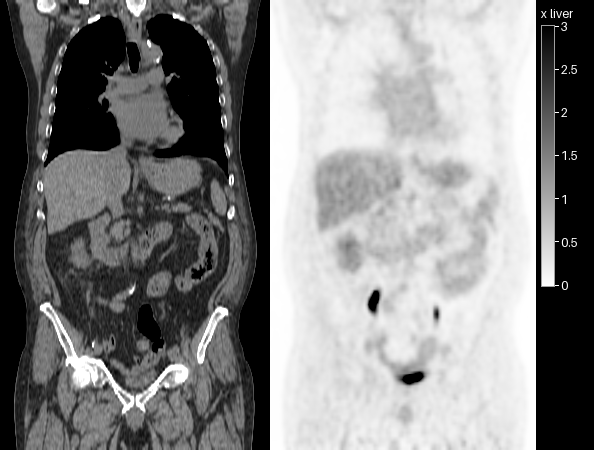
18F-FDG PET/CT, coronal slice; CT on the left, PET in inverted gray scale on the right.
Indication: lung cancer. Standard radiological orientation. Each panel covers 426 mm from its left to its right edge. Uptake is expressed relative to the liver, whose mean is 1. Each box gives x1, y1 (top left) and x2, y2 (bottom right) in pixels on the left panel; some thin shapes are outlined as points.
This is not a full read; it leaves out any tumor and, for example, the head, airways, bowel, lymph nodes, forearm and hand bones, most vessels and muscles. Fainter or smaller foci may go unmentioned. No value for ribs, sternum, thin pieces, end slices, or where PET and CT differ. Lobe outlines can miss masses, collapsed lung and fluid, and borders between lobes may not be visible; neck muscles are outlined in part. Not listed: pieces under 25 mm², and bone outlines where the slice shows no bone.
The plane lies in the middle of the trunk.
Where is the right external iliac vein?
At x1=94 y1=344 x2=101 y2=355.
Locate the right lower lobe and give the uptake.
At x1=45 y1=119 x2=118 y2=165; mean uptake 0.2 times the liver's.
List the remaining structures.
Left acetabulum and pubic bone: outline 169,366 184,366 187,372 184,380 181,380 180,383 175,383 174,386 158,386 155,393 143,403 143,411 142,408 138,408 136,405 137,394 147,391 148,387 154,384; mean uptake 0.4 times the liver's
Liver: x1=44 y1=150 x2=110 y2=233 and x1=118 y1=162 x2=130 y2=193; here 1.1 times the whole liver's mean
Right femur: x1=73 y1=369 x2=90 y2=386
Right iliac artery: x1=114 y1=284 x2=133 y2=302
Left lower lobe: x1=156 y1=134 x2=227 y2=171; mean uptake 0.2 times the liver's
Left iliopsoas: outline 205,319 209,319 209,324 195,350 195,368 190,368 189,365 184,365 183,361 179,361 177,356 184,341 192,340 193,334 199,330 and x1=196 y1=375 x2=210 y2=411; mean uptake 0.2 times the liver's
Right kidney: x1=69 y1=237 x2=90 y2=268
Right upper lobe: x1=57 y1=19 x2=124 y2=96; mean uptake 0.2 times the liver's
Stomach: x1=143 y1=156 x2=201 y2=196; mean uptake 0.9 times the liver's
Right external iliac artery: x1=92 y1=341 x2=96 y2=346
Left external iliac artery: x1=174 y1=347 x2=178 y2=352
Left external iliac or femoral vein: x1=168 y1=350 x2=176 y2=361
Right humerus: x1=37 y1=0 x2=55 y2=11; mean uptake 0.4 times the liver's
Left ilium: outline 218,306 227,309 226,315 223,315 216,322 212,336 206,344 202,361 198,361 197,353 202,343 202,337 206,333 213,312; mean uptake 0.4 times the liver's
Spleen: x1=211 y1=181 x2=225 y2=215; mean uptake 0.7 times the liver's
Right clavicle: x1=80 y1=0 x2=88 y2=2
Aorta: x1=144 y1=47 x2=161 y2=58 and x1=131 y1=244 x2=138 y2=265; mean uptake 0.7 times the liver's
Right ribs: x1=89 y1=16 x2=99 y2=24 and x1=59 y1=47 x2=65 y2=55 and x1=55 y1=66 x2=61 y2=74 and x1=51 y1=87 x2=56 y2=96 and x1=49 y1=106 x2=54 y2=115 and x1=46 y1=125 x2=50 y2=136 and x1=43 y1=150 x2=47 y2=161 and x1=37 y1=181 x2=42 y2=190
Left upper lobe: x1=148 y1=16 x2=223 y2=140; mean uptake 0.2 times the liver's
Inferior vena cava: x1=105 y1=137 x2=130 y2=218; mean uptake 0.8 times the liver's
Right gluteus minimus: x1=45 y1=319 x2=58 y2=365; mean uptake 0.4 times the liver's
Right middle lobe: x1=52 y1=94 x2=112 y2=133; mean uptake 0.2 times the liver's
Urinary bladder: x1=125 y1=372 x2=156 y2=386; peak over 3 x liver, where the scale ends
Pulmonary artery: x1=113 y1=69 x2=162 y2=96; mean uptake 0.8 times the liver's
Myocardium: x1=161 y1=116 x2=184 y2=146; mean uptake 0.6 times the liver's
Left gluteus minimus: x1=209 y1=325 x2=225 y2=371; mean uptake 0.2 times the liver's
Vertebrae (parts of two levels): x1=126 y1=0 x2=145 y2=8 and x1=132 y1=9 x2=139 y2=15
Left atrium: x1=117 y1=94 x2=167 y2=140; mean uptake 0.8 times the liver's
Left ventricle: x1=163 y1=125 x2=168 y2=133
Right iliopsoas: outline 60,316 66,319 76,331 79,331 86,346 91,350 91,355 78,355 67,331 64,330 and x1=58 y1=384 x2=74 y2=415; mean uptake 0.3 times the liver's
Right gluteus medius: x1=32 y1=325 x2=47 y2=368; mean uptake 0.3 times the liver's
Left ribs: x1=173 y1=12 x2=184 y2=21 and x1=207 y1=41 x2=213 y2=49 and x1=213 y1=56 x2=219 y2=65 and x1=216 y1=78 x2=221 y2=83 and x1=219 y1=97 x2=224 y2=105 and x1=221 y1=116 x2=226 y2=127 and x1=224 y1=144 x2=229 y2=155 and x1=229 y1=175 x2=233 y2=186 and x1=228 y1=206 x2=234 y2=215
Pancreas: x1=111 y1=222 x2=128 y2=240 and x1=166 y1=203 x2=191 y2=211
Portal and splenic vein: x1=162 y1=203 x2=168 y2=208
Left gluteus medius: x1=222 y1=337 x2=231 y2=361
Right hip bone: outline 43,303 49,303 52,306 58,321 61,322 63,330 69,337 77,358 81,359 82,356 87,356 88,359 100,359 115,383 121,387 122,391 130,394 133,402 126,411 122,411 124,403 114,393 114,387 110,383 102,383 101,386 95,386 91,378 84,374 80,368 67,365 67,356 64,352 64,347 60,343 56,328 51,319 45,315 45,312 41,311 40,306; mean uptake 0.5 times the liver's
Further areas of uptake in the abdomen or pelvis: x1=98 y1=291 x2=109 y2=311 and x1=164 y1=309 x2=168 y2=318; highest among them: peak over 3 x liver, where the scale ends.